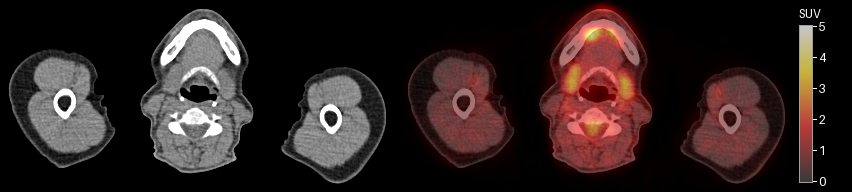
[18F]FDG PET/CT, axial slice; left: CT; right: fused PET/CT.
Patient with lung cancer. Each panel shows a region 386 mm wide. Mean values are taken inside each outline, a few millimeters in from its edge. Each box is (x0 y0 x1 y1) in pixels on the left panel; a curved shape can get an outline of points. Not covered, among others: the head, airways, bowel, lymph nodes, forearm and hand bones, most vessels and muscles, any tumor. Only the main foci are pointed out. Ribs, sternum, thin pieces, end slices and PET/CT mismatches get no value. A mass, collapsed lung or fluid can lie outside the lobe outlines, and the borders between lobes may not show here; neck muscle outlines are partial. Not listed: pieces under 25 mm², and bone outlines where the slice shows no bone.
Level of the middle cervical spine.
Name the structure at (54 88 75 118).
Right humerus, SUVmean 0.6.
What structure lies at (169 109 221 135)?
Cervical vertebra, SUVmean 1.9.
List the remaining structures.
Left humerus: (320 104 341 133); SUVmean 0.5
A focus of increased uptake lies at the level of the middle of the neck, over 4 cm in front of the spine, near the midline, at (186 28 201 40); peak SUV 4.7 in this picture. There is a focus of increased uptake at the level of the middle of the neck, over 4 cm in front of the spine (peak SUV 3.2 in this picture), at (208 30 214 36). Focal uptake at the level of the middle of the neck, right of the midline, in front of the spine, at (169 67 178 89): peak SUV 3.2 in this picture. A focus of increased uptake lies at the level of the middle of the neck, left of the midline, in front of the spine, at (221 78 230 93); peak SUV 3.2 in this picture.